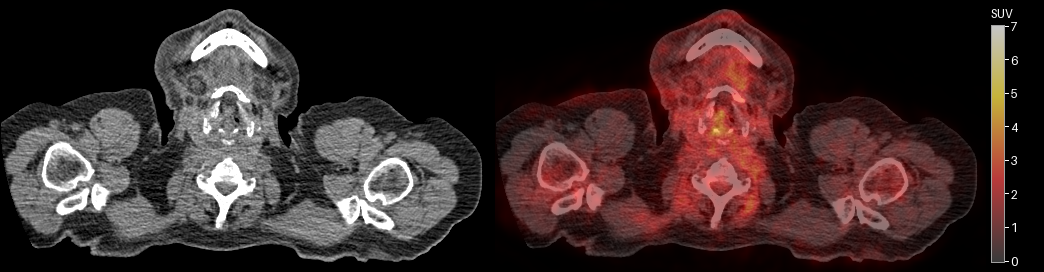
PET/CT with FDG, axial view; left: CT; right: fused PET/CT.
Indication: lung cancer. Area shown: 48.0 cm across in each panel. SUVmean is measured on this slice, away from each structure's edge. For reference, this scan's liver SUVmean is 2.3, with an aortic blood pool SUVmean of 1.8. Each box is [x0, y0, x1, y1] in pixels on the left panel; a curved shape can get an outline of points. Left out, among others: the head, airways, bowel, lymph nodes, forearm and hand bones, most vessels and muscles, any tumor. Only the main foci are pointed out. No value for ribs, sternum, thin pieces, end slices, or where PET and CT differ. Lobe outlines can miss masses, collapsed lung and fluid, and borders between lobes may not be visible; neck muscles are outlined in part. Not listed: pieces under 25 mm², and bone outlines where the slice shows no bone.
Level of the middle cervical spine.
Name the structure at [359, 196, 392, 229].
Left scapula, SUVmean about 0.9.
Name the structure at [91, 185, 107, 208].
Right clavicle, SUVmean about 1.6.
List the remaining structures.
Right scapula: [57, 183, 90, 214]; SUVmean about 1.5
Right deep back muscles (part): [181, 190, 213, 217]; SUVmean about 2.0
Left deep back muscles (part): [232, 195, 259, 222]; SUVmean about 2.1
Right humerus: [42, 142, 92, 192]; SUVmean about 1.4
Left humerus: [364, 158, 412, 205]; SUVmean about 1.5
Left clavicle: [338, 196, 359, 222]; SUVmean about 1.0
Cervical vertebrae (parts of two levels): [215, 158, 237, 174] and outline 214,170 222,180 215,180 214,188 224,197 238,188 238,183 231,180 238,172 241,180 254,178 253,188 231,201 219,226 215,221 220,214 220,204 197,182 198,175 210,178; SUVmean about 1.4
Focal uptake at the level of the middle of the neck, near the midline, in front of the spine, at [215, 110, 235, 135]: peak SUV 4.1 in this picture. A focus of increased uptake lies at the level of the middle of the neck, over 4 cm in front of the spine, at [234, 71, 248, 88]; peak SUV 3.6 in this picture.